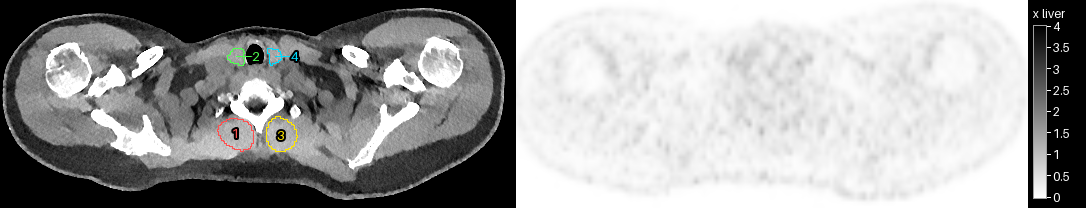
[18F]FDG PET/CT, axial view; CT on the left, PET in inverted gray scale on the right.
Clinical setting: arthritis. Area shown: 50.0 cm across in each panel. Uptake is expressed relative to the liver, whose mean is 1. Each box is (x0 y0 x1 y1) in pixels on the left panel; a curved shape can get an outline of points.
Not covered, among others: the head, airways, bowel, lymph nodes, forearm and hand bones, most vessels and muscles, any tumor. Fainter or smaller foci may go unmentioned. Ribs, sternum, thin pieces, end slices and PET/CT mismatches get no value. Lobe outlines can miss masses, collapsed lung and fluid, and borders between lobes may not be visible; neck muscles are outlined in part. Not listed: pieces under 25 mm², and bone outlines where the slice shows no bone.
Lower neck.
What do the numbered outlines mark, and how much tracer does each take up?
1: right deep back muscles (part), mean uptake 0.4 times the liver's
2: right thyroid lobe, mean uptake 0.7 times the liver's
3: left deep back muscles (part), mean uptake 0.4 times the liver's
4: left thyroid lobe
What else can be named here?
Left clavicle: (339 43 364 65); mean uptake 0.1 times the liver's
Right clavicle: (140 44 165 71); mean uptake 0.2 times the liver's
Left humerus: (418 34 463 88); mean uptake 0.1 times the liver's
Right humerus: (44 43 92 97); mean uptake 0.1 times the liver's
Left scapula: outline 399,52 403,52 404,68 408,72 417,72 430,93 416,96 417,113 384,138 366,165 353,168 351,161 381,128 387,114 385,107 393,100 393,92 384,82 384,69; mean uptake 0.3 times the liver's
Right scapula: (92 106 169 157) and (80 55 128 100); mean uptake 0.3 times the liver's
Vertebrae (parts of two levels): (221 78 274 103) and outline 278,89 287,94 281,98 281,110 267,117 258,128 230,110 235,101 238,103 236,106 258,120 267,106 281,97 and (285 104 300 120) and (215 107 225 120); mean uptake 0.4 times the liver's